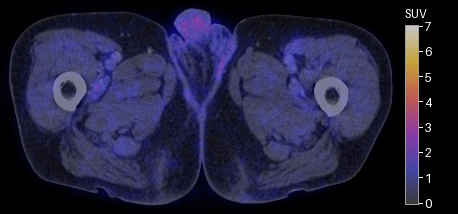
[18F]FDG PET/CT, axial view; PET fused with CT.
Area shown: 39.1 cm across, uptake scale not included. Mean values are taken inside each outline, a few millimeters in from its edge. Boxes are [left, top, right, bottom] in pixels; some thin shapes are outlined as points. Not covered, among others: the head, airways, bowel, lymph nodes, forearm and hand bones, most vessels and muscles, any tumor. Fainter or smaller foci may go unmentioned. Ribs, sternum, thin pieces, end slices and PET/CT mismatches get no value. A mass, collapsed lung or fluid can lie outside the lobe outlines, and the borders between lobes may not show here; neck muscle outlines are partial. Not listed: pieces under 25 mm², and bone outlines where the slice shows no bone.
Level of the upper thighs, below the pelvic bones.
On this slice:
Left gluteus maximus: [269, 140, 333, 183]; SUVmean 0.5
Right gluteus maximus: [65, 137, 141, 183]; SUVmean 0.5
Left femur: [314, 77, 348, 115]; SUVmean 0.4
Right femur: [53, 71, 86, 110]; SUVmean 0.4